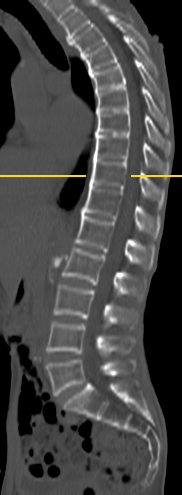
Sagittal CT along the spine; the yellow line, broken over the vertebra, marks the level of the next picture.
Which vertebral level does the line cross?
Level: T11.
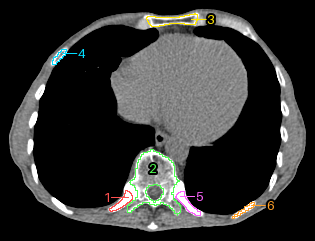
Axial CT, soft-tissue window.
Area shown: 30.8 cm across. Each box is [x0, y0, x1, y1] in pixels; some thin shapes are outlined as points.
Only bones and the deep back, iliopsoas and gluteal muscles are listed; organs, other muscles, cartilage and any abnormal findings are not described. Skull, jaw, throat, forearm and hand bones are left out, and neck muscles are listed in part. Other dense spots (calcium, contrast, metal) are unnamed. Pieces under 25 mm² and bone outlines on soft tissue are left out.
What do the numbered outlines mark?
1: right 11th rib
2: T11 vertebra
3: sternum
4: right 5th rib
5: left 11th rib
6: left 10th rib
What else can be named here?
Part of T10: [147, 222, 156, 228]
Left 4th rib: [244, 29, 253, 38]
Left 5th rib: [277, 68, 283, 85]
Left 6th rib: [281, 102, 288, 115]
Left 7th rib: [280, 128, 286, 141]
Left 8th rib: [277, 152, 280, 165]
Left 9th rib: [269, 174, 276, 190]
Right 6th rib: [35, 85, 43, 99]
Right 7th rib: [29, 112, 37, 127]
Right 8th rib: [27, 140, 32, 153]
Right 9th rib: [32, 165, 37, 182]
Right 10th rib: [52, 199, 71, 213]
Left deep back muscles: [158, 211, 205, 227]
Right deep back muscles: [110, 208, 149, 225]